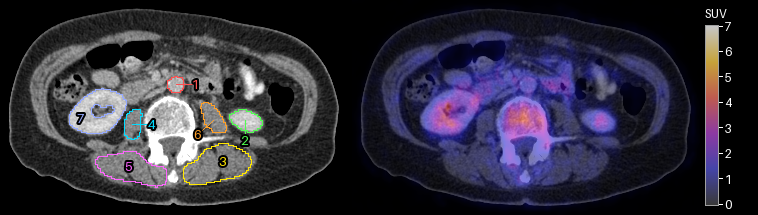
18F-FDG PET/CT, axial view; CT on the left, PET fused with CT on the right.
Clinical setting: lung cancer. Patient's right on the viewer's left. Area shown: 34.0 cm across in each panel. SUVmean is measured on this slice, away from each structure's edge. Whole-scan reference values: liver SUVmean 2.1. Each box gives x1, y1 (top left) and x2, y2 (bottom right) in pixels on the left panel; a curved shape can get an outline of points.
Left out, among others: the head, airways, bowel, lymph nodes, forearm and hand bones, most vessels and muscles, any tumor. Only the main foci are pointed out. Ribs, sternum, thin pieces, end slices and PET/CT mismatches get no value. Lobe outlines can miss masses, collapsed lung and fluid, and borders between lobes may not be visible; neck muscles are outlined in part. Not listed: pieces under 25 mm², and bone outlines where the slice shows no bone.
Abdomen.
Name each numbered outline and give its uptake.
1: aorta, SUVmean 1.6, below the liver
2: left kidney, SUVmean 2.1, similar to the liver
3: left deep back muscles, SUVmean 0.6
4: right psoas, SUVmean 0.7
5: right deep back muscles, SUVmean 0.7
6: left psoas, SUVmean 0.6
7: right kidney, SUVmean 2.4, similar to the liver
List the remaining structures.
Inferior vena cava: x1=146 y1=89 x2=159 y2=96
Vertebrae (parts of two levels): x1=146 y1=97 x2=223 y2=162 and x1=177 y1=151 x2=190 y2=164 and x1=155 y1=154 x2=166 y2=164 and x1=169 y1=173 x2=177 y2=181; SUVmean 3.0